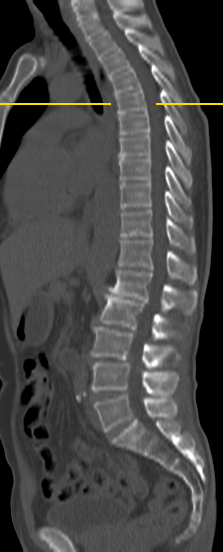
Sagittal CT along the spine; the yellow line, broken over the vertebra, marks the level of the next picture.
The line runs through the body of T6.
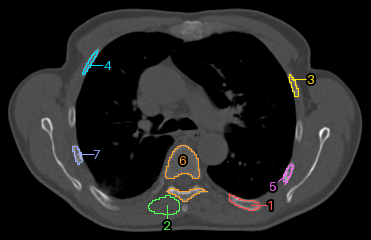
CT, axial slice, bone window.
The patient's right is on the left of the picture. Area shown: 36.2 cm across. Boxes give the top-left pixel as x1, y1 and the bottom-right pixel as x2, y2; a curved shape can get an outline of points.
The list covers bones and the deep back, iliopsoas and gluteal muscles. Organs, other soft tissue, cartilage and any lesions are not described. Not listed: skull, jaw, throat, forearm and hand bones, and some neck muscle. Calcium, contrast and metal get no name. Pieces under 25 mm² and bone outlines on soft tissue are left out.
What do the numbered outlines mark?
1: left 6th rib
2: right deep back muscles
3: left 3rd rib
4: right 3rd rib
5: left 5th rib
6: T6 vertebra
7: right 5th rib
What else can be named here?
Part of T5: x1=182 y1=205 x2=187 y2=210
Left 4th rib: x1=296 y1=122 x2=301 y2=141
Right 4th rib: x1=69 y1=108 x2=74 y2=127
Right 6th rib: x1=91 y1=186 x2=119 y2=210
Right 7th rib: x1=154 y1=175 x2=166 y2=192
Sternum: x1=178 y1=21 x2=205 y2=38
Left scapula: outline 323,127 329,129 329,136 321,148 316,164 311,173 294,190 288,201 287,192 303,179 313,164 319,148 318,133
Right scapula: outline 44,117 49,118 52,124 55,154 66,171 81,183 80,189 74,186 57,163 49,135 41,127 41,119
Left deep back muscles: x1=191 y1=195 x2=221 y2=214